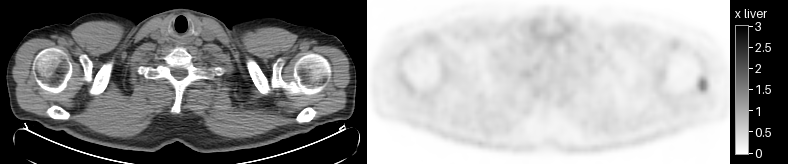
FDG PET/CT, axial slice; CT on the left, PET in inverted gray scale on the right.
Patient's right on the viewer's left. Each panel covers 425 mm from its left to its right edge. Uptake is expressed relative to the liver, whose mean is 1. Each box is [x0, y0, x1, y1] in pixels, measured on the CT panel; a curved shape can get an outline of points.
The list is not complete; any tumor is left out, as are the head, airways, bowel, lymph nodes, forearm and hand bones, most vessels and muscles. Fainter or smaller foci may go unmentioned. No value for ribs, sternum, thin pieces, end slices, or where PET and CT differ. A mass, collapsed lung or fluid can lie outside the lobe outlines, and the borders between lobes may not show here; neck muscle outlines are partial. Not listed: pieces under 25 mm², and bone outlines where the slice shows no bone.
Level of the thoracic inlet.
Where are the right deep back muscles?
At [148, 81, 171, 106].
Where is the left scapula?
At [271, 65, 299, 94] and [297, 107, 315, 121].
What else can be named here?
Right rib: [138, 67, 144, 73]
Left thyroid lobe: [197, 27, 200, 34]
Left clavicle: [249, 63, 272, 93]
Left deep back muscles: [185, 85, 208, 110]
Right scapula: [48, 105, 68, 118] and [81, 57, 92, 84]
Right clavicle: [90, 65, 110, 94]
Right humerus: [33, 48, 72, 92]
Right thyroid lobe: [161, 27, 165, 33]
Vertebrae (parts of two levels): [157, 48, 196, 65] and outline 189,64 195,68 210,69 213,77 200,77 190,82 182,91 179,111 173,112 171,110 176,100 174,85 164,76 149,78 144,75 147,68 155,69 160,66 167,68 176,81 181,81 189,74 185,66
Left rib: [211, 68, 223, 74]
Left humerus: [293, 54, 330, 95]